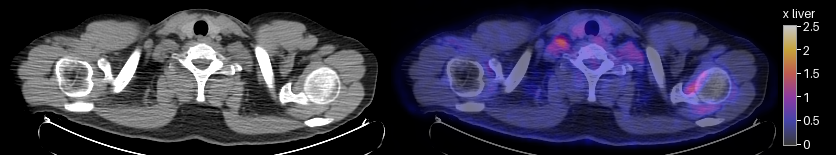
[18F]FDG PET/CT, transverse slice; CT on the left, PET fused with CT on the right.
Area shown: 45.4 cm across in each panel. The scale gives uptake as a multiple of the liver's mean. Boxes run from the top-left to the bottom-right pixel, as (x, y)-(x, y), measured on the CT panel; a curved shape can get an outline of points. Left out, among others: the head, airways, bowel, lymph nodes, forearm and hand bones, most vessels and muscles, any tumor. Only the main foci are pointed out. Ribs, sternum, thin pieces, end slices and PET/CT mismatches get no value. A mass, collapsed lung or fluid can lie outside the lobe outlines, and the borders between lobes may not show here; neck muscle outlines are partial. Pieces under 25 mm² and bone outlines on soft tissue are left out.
Lower neck and top of the chest.
| Structure | Location | Uptake |
|---|---|---|
| left thyroid lobe | (206, 19)-(219, 37) | - |
| right thyroid lobe | (182, 20)-(195, 37) | - |
| left deep back muscles | (207, 77)-(228, 101) | mean uptake 0.4 times the liver's |
| right deep back muscles | (170, 71)-(194, 96) | mean uptake 0.4 times the liver's |
| left clavicle | (257, 50)-(272, 86) | - |
| right clavicle | (110, 55)-(136, 92) | mean uptake 0.3 times the liver's |
| left humerus | (303, 67)-(339, 104) | mean uptake 0.2 times the liver's |
| right humerus | (55, 57)-(92, 97) | mean uptake 0.2 times the liver's |
| left scapula | (279, 84)-(310, 104) and (306, 118)-(330, 126) | - |
| right scapula | (66, 99)-(91, 111) and (99, 60)-(114, 85) | - |
| vertebrae (parts of two levels) | outline (199, 44) (210, 47) (216, 53) (217, 59) (220, 56) (225, 58) (219, 69) (210, 73) (204, 82) (202, 100) (197, 99) (198, 82) (195, 75) (172, 56) (187, 56) (187, 51) and (222, 65)-(234, 74) | - |
| left rib | (233, 64)-(241, 69) | - |
A focus of increased uptake lies in the lower neck, right of the midline, at (168, 40)-(172, 44); peak uptake 1.4 times the liver's mean.